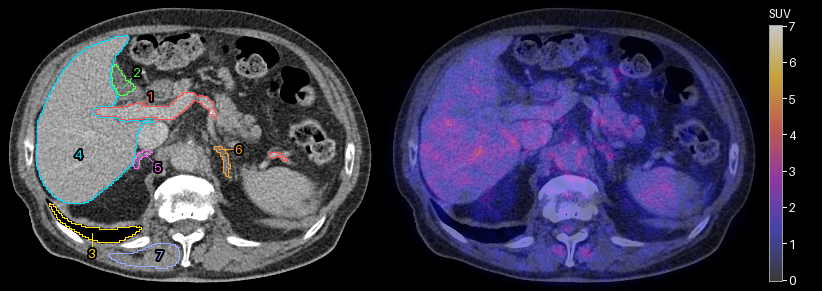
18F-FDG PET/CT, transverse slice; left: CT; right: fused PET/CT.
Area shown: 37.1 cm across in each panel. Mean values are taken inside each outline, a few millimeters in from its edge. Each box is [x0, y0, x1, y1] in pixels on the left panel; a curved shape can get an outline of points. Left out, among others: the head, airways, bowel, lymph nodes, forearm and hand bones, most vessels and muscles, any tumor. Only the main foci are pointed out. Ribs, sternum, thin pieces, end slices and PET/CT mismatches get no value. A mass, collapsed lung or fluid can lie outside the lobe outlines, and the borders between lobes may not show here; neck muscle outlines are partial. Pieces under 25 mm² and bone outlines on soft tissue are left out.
Level of the lung bases and upper abdomen.
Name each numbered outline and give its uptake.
1: portal and splenic vein, SUVmean 1.6, below the liver
2: gallbladder, SUVmean 0.9, below the liver
3: right lower lobe
4: liver, SUVmean 1.9
5: right adrenal gland
6: left adrenal gland
7: right deep back muscles, SUVmean 1.2
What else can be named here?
Pancreas: [214, 92, 242, 129] and [173, 78, 196, 97] and [249, 127, 259, 136] and [243, 117, 250, 123]; SUVmean 1.6, below the liver
Spleen: [240, 167, 321, 217]; SUVmean 1.8, similar to the liver
Stomach: [239, 129, 250, 137]
Aorta: [171, 144, 199, 171]; SUVmean 1.8, similar to the liver
Inferior vena cava: [137, 121, 168, 149]; SUVmean 2.0, similar to the liver
Left deep back muscles: [193, 240, 270, 268]; SUVmean 1.1
Vertebrae (parts of two levels): [156, 175, 212, 197] and [159, 204, 213, 222] and outline 176,233 181,233 183,237 187,237 191,233 202,233 201,237 194,240 188,247 188,265 182,265 185,252 183,251 183,244 173,237
Right ribs: [25, 141, 33, 165] and [57, 223, 82, 242] and [125, 237, 149, 246]
Left ribs: [345, 146, 353, 174] and [305, 218, 324, 237] and [228, 237, 256, 245]